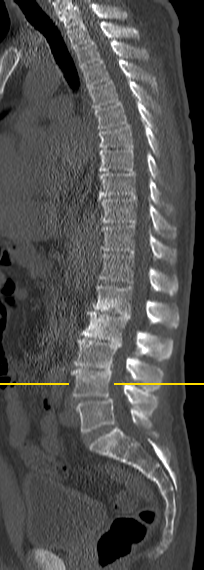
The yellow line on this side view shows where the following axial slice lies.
The slice is at L4.
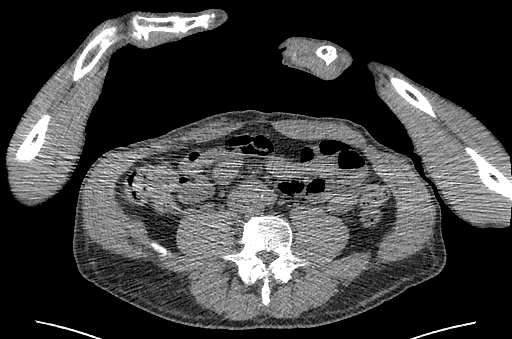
Transverse CT slice, soft-tissue window.
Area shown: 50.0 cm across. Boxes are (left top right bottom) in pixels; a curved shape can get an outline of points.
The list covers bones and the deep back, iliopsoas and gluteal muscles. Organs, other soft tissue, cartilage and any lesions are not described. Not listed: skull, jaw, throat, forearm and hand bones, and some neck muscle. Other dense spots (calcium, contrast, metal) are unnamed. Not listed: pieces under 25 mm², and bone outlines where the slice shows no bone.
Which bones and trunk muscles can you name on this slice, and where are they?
Anatomy:
- Part of L3: (261 280 268 303) and (251 266 260 282) and (272 267 282 279)
- L4: (224 216 307 282)
- Right iliac bone: (151 243 166 255)
- Left paraspinal muscles: (274 270 334 314)
- Right paraspinal muscles: (192 269 259 317)
- Left psoas muscle: (292 209 344 258)
- Right psoas muscle: (178 210 234 257)